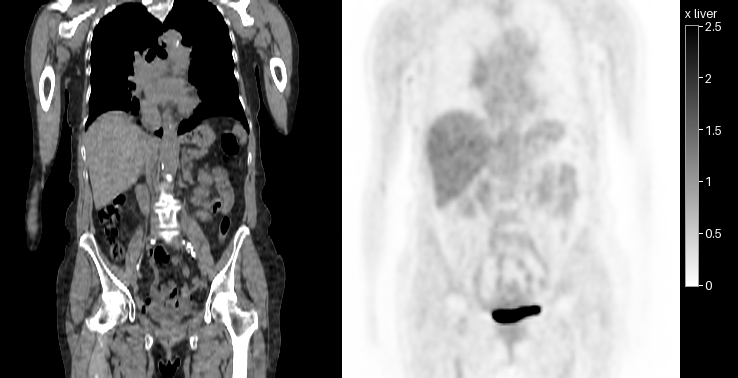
[18F]FDG PET/CT, coronal reformat; CT on the left, PET in inverted gray scale on the right.
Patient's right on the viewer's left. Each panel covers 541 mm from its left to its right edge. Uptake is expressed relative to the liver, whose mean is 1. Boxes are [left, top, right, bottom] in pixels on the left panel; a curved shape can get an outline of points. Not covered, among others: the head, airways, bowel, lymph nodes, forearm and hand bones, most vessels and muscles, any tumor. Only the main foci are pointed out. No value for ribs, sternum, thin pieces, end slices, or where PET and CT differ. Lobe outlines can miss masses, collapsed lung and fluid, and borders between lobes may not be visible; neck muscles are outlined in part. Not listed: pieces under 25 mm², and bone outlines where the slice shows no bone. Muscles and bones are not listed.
The plane lies in the middle of the trunk.
Left adrenal gland: [181, 150, 189, 171]. Urinary bladder [171, 309, 188, 321] and [156, 319, 168, 321]: peak over 2.5 x liver, where the scale ends. Left kidney at [193, 169, 212, 199]. The liver is at [86, 112, 147, 208] and [155, 141, 157, 146], here 1.0 times the whole liver's mean. The left lower lobe is at [178, 62, 247, 133], mean uptake 0.2 times the liver's. Right lower lobe at outline 138,100 138,111 135,112 135,115 132,115 131,111 126,111 125,108 108,108 107,111 101,111 100,115 92,118 90,124 86,124 90,112 96,112 102,106 115,106 116,103 127,103 129,106 130,103 137,103 and [155, 128, 162, 136]. Right middle lobe, [89, 78, 137, 115], mean uptake 0.2 times the liver's. Left upper lobe [163, 0, 233, 86]: mean uptake 0.2 times the liver's. Right upper lobe, [91, 3, 162, 86], mean uptake 0.2 times the liver's. Pancreas: [190, 150, 207, 158]. Spleen at [233, 125, 245, 143]. The stomach is at [183, 125, 215, 149], mean uptake 0.6 times the liver's. Myocardium at [178, 94, 198, 115]. Left atrium [146, 75, 186, 102]: mean uptake 0.7 times the liver's. Right atrium, [140, 100, 156, 115], mean uptake 0.8 times the liver's. Aorta [161, 122, 178, 180] and [165, 31, 180, 43]: mean uptake 0.8 times the liver's. Left iliac artery at [181, 241, 196, 258]. Right iliac artery at [146, 241, 154, 249] and [135, 259, 139, 274]. Left iliac vein at [170, 237, 182, 249] and [200, 266, 205, 277]. The right common iliac vein is at [150, 228, 156, 240]. Right iliac vein: [131, 275, 136, 286]. Inferior vena cava [141, 109, 160, 180] and [151, 216, 156, 221]: mean uptake 0.6 times the liver's. Pulmonary artery [137, 62, 164, 77] and [170, 47, 186, 61]: mean uptake 0.7 times the liver's.
Increased uptake in or close to the urinary bladder lies at [150, 306, 198, 321]; peak over 2.5 x liver, where the scale ends.